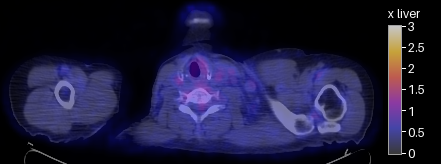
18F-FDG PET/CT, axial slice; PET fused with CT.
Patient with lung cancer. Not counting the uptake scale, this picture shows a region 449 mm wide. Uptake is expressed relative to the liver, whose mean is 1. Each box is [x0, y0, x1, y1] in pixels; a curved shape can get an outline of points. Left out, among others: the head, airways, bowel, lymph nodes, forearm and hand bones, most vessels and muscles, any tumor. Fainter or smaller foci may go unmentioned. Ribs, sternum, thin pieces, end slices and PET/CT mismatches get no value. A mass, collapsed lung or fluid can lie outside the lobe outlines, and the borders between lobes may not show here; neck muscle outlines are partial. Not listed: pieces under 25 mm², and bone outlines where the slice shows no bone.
Lower neck.
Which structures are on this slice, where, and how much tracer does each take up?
| Structure | Location | Uptake |
|---|---|---|
| left deep back muscles (part) | [204, 116, 226, 136] | mean uptake 0.5 times the liver's |
| right deep back muscles (part) | [169, 115, 191, 134] | mean uptake 0.4 times the liver's |
| left clavicle | [273, 102, 312, 133] | mean uptake 0.3 times the liver's |
| left humerus | [315, 84, 345, 122] | mean uptake 0.3 times the liver's |
| right humerus | [55, 81, 73, 108] | mean uptake 0.4 times the liver's |
| left scapula | [318, 119, 338, 131] | - |
| cervical vertebrae (parts of two levels) | [178, 88, 218, 102] and [179, 105, 189, 109] and [207, 105, 223, 111] and [181, 109, 196, 119] and [201, 111, 213, 119] | mean uptake 0.8 times the liver's |